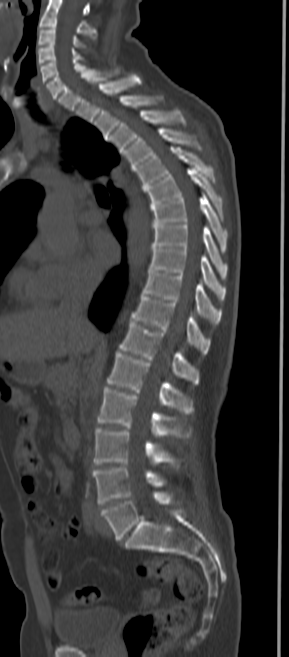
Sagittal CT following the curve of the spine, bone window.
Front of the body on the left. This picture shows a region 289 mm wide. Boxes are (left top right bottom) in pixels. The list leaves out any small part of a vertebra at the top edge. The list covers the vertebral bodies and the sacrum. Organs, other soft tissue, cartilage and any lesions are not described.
Vertebral bodies, top to bottom:
- C2: (39 0 61 26) (only partly shown)
- C3: (39 30 55 44)
- C4: (39 48 54 60)
- C5: (42 63 56 77)
- C6: (48 80 62 94)
- C7: (60 91 77 108)
- T1: (78 102 96 120)
- T2: (97 114 115 133)
- T3: (112 127 134 148)
- T4: (126 140 149 164)
- T5: (138 159 164 182)
- T6: (148 178 179 203)
- T7: (154 201 185 222)
- T8: (155 225 186 245)
- T9: (151 249 185 272)
- T10: (145 273 181 299)
- T11: (137 300 173 326)
- T12: (123 325 161 356)
- L1: (109 354 147 389)
- L2: (99 390 136 425)
- L3: (96 429 128 461)
- L4: (96 468 129 500)
- L5: (104 501 137 535)
- Sacrum and coccyx: (124 510 226 647)